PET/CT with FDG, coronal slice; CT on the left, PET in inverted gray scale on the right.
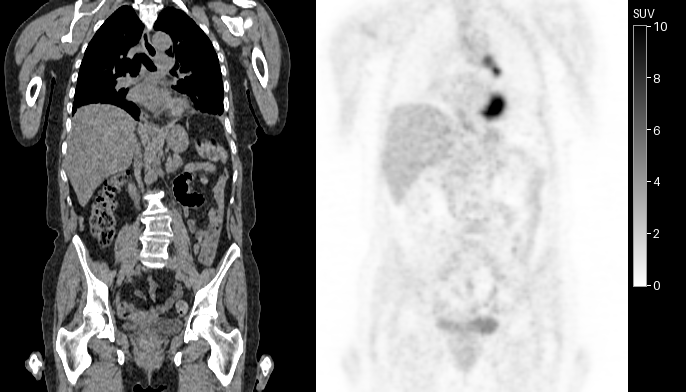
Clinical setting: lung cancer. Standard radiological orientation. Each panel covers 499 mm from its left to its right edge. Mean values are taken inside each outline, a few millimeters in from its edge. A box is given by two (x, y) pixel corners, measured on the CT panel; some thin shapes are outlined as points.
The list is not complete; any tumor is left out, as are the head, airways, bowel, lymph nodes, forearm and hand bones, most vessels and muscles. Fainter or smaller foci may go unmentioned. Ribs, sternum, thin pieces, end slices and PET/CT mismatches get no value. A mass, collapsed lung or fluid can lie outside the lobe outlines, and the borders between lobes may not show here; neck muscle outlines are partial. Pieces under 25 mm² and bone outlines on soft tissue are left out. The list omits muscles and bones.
The plane lies in the middle of the trunk.
[{"structure": "bladder", "location": "(154, 319)-(181, 333) and (122, 324)-(131, 327)", "uptake": "SUV up to 4.6 here"}, {"structure": "liver", "location": "(65, 105)-(135, 205) and (139, 128)-(147, 143)", "uptake": "mean SUV 2.2"}, {"structure": "lower lobe of the left lung", "location": "(172, 86)-(176, 89)"}, {"structure": "lower lobe of the right lung", "location": "outline (93, 83) (98, 83) (93, 89) (88, 89) (88, 92) (115, 96) (120, 90) (126, 90) (125, 98) (137, 107) (139, 111) (138, 119) (134, 119) (120, 106) (108, 104) (107, 102) (82, 104) (77, 106) (75, 112) (72, 113) (76, 88)", "uptake": "mean SUV 0.7"}, {"structure": "middle lobe of the right lung", "location": "(88, 83)-(117, 95)"}, {"structure": "upper lobe of the left lung", "location": "(154, 8)-(222, 113)", "uptake": "mean SUV 0.6"}, {"structure": "upper lobe of the right lung", "location": "(77, 6)-(142, 87)", "uptake": "mean SUV 0.5"}, {"structure": "pancreas", "location": "(166, 154)-(182, 172)", "uptake": "mean SUV 1.4"}, {"structure": "stomach with its contents", "location": "(166, 126)-(187, 151)", "uptake": "mean SUV 2.2"}, {"structure": "heart muscle", "location": "(169, 99)-(185, 115)", "uptake": "above the display maximum of SUV 10"}, {"structure": "left atrium", "location": "(130, 81)-(168, 108)", "uptake": "mean SUV 1.6"}, {"structure": "aorta", "location": "(144, 144)-(157, 183) and (153, 32)-(170, 50)", "uptake": "mean SUV 1.9"}, {"structure": "left iliac vein", "location": "outline (169, 257) (173, 257) (177, 269) (189, 279) (189, 288) (185, 286) (185, 283) (179, 277) (177, 270) (171, 269) (167, 265)"}, {"structure": "right iliac vein", "location": "outline (136, 251) (138, 251) (137, 260) (118, 284) (117, 278) (122, 266) (129, 262) (133, 253)", "uptake": "mean SUV 1.5"}, {"structure": "IVC", "location": "(134, 159)-(140, 177) and (134, 141)-(138, 155)"}, {"structure": "pulmonary artery", "location": "(157, 56)-(173, 67) and (119, 77)-(132, 85)"}]
There is a focus of increased uptake in the chest, left of the midline, next to the upper lobe of the left lung and the pulmonary artery (SUV up to 8.3 here), at (166, 54)-(184, 76).